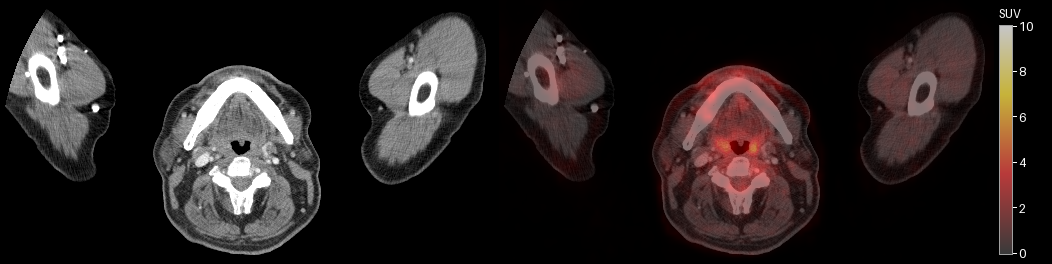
FDG PET/CT, axial slice; left: CT; right: fused PET/CT.
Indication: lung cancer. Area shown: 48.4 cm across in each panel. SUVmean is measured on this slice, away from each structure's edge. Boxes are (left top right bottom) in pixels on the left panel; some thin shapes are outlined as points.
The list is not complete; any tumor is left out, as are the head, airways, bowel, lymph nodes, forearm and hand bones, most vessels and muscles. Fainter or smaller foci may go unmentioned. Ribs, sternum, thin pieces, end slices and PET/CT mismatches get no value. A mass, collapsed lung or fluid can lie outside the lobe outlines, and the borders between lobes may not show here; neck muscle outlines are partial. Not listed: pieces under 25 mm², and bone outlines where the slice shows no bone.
Level of the upper cervical spine.
Anatomy and uptake:
Left humerus: (409 71 437 116); SUVmean about 0.6
Right humerus: (27 52 59 105); SUVmean about 0.9
Cervical vertebrae (parts of two levels): (231 157 250 175) and (228 167 234 175) and (209 171 223 181) and (257 174 270 181) and outline 220,177 227,177 231,186 240,193 247,190 255,179 267,180 268,184 253,191 250,212 243,212 244,207 240,206 240,212 235,213 231,193 217,182
A focus of increased uptake lies at the level of the upper neck, left of the midline, in front of the spine, at (246 137 261 156); peak SUV 5.3 in this picture. There is a focus of increased uptake at the level of the upper neck, right of the midline, in front of the spine (peak SUV 4.5 in this picture), at (216 132 237 157). There is a focus of increased uptake at the level of the upper neck, over 4 cm in front of the spine (peak SUV 3.6 in this picture), at (209 87 219 101). A focus of increased uptake lies at the level of the upper neck, left of the midline, next to the spine, at (251 160 264 173); peak SUV 3.4 in this picture. A focus of increased uptake lies at the level of the upper neck, over 4 cm in front of the spine, near the midline, at (235 70 246 79); peak SUV 3.3 in this picture.